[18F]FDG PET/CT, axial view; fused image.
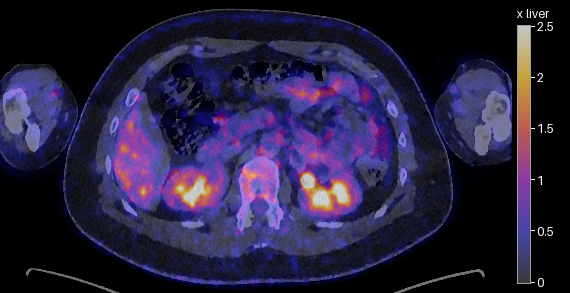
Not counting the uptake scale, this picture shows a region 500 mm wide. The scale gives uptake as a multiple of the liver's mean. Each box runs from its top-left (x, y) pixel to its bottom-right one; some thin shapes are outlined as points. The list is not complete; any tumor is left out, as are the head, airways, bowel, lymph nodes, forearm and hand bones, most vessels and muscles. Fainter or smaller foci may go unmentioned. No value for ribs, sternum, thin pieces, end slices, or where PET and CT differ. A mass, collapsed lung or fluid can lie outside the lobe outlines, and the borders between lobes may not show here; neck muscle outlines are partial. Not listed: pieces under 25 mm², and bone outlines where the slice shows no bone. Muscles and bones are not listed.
The slice passes through the abdomen.
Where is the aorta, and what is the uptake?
At (259, 133) to (280, 155); mean uptake 0.6 times the liver's.
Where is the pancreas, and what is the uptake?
At (218, 114) to (257, 141); mean uptake 0.6 times the liver's.
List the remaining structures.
Inferior vena cava: (221, 142) to (241, 158)
Liver: (113, 94) to (169, 209); mean uptake on this slice 0.9 times the whole liver's mean
Left kidney: (298, 170) to (361, 215); mean uptake 1.8 times the liver's
Right kidney: (163, 165) to (229, 210); mean uptake 1.5 times the liver's
On PET there is increased uptake at (301, 173) to (314, 189) and (312, 183) to (348, 208), in or next to the left kidney (highest among them: peak above 2.5 times the liver's mean, the top of the scale). Increased uptake in or close to the right kidney lies at (177, 177) to (207, 205); peak above 2.5 times the liver's mean, the top of the scale.